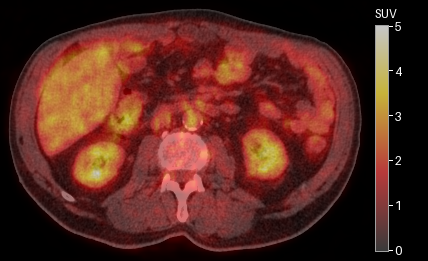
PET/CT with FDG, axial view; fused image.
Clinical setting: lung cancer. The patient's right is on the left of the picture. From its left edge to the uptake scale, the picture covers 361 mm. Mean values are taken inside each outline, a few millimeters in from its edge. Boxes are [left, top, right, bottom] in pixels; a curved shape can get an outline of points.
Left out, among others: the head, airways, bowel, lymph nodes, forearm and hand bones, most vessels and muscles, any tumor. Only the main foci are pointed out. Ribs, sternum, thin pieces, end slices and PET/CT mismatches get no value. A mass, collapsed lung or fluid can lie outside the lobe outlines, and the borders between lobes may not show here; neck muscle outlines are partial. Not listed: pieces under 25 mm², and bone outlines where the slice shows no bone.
Abdominal level.
Left kidney [243, 129, 287, 177]: SUVmean 3.0, similar to the liver. Right kidney, [72, 141, 124, 187], SUVmean 3.0, similar to the liver. Liver, [37, 43, 121, 156], SUVmean 2.7. The aorta is at [182, 109, 202, 128], SUVmean 2.8, similar to the liver. The inferior vena cava is at [151, 115, 170, 128]. Left deep back muscles [191, 191, 250, 233]: SUVmean 1.0. Right deep back muscles, [111, 191, 174, 230], SUVmean 0.9. The left psoas is at [208, 137, 233, 179], SUVmean 1.3. Right psoas, [132, 137, 154, 180], SUVmean 1.0. The vertebrae (parts of two levels) are at [158, 132, 207, 170] and [160, 174, 168, 191] and [194, 174, 204, 191] and [168, 181, 196, 221]. Right rib: [61, 191, 73, 200].
On PET there is increased uptake at [92, 169, 100, 177], in or next to the right kidney (peak SUV 4.9 in this picture).